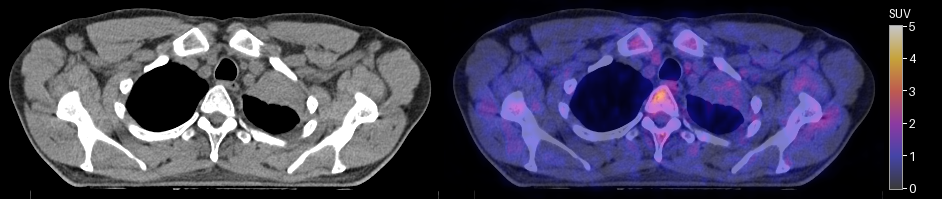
PET/CT with FDG, axial slice; CT on the left, PET fused with CT on the right.
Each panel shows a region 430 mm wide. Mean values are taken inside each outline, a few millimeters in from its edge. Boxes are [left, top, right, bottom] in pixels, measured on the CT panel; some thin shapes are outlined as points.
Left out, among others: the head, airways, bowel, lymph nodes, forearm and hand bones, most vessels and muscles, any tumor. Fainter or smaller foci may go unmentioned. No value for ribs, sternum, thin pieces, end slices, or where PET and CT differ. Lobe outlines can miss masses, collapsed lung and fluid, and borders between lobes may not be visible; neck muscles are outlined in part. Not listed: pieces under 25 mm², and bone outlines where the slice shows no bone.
Thoracic level.
Structures:
- Upper lobe of the left lung: [243, 97, 298, 133]; mean SUV 0.7
- Upper lobe of the right lung: [128, 63, 207, 130]; mean SUV 0.4
- Left paraspinal muscles: [220, 135, 253, 162]; mean SUV 0.9
- Right paraspinal muscles: [177, 132, 209, 161]; mean SUV 0.9
- Left clavicle: [230, 30, 264, 55]; mean SUV 1.5
- Right clavicle: [171, 28, 208, 55]; mean SUV 1.5
- Left scapula: outline 357,93 373,101 377,116 372,121 360,123 339,151 338,158 344,168 332,172 334,152 330,147 324,147 316,151 318,156 316,153 308,155 290,172 291,165 303,153 341,125; mean SUV 1.1
- Right scapula: outline 70,92 78,94 95,126 141,160 143,167 115,146 102,141 97,141 92,148 92,170 81,166 85,151 78,137 78,128 56,112 61,98; mean SUV 1.2
- Vertebrae (parts of two levels): [201, 85, 233, 115] and [198, 117, 208, 124] and [224, 119, 234, 124] and outline 198,122 212,128 236,124 220,139 214,161 211,158 211,140 208,133 198,126 and [183, 130, 193, 138] and [238, 131, 250, 141]; mean SUV 2.4
- Right ribs: [143, 57, 167, 71] and [120, 80, 132, 93] and [116, 103, 124, 117] and outline 195,113 199,114 197,119 181,134 173,137 148,141 130,130 130,126 136,126 150,132 169,131 186,123
- Left ribs: [270, 58, 296, 79] and [308, 97, 316, 113] and [302, 120, 315, 136] and [240, 121, 282, 145]